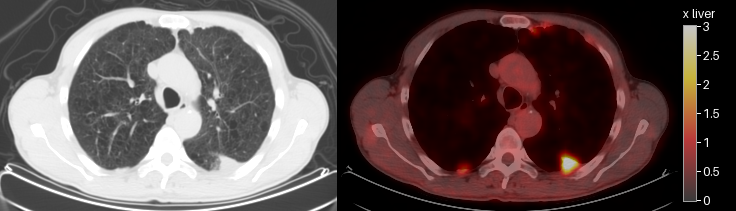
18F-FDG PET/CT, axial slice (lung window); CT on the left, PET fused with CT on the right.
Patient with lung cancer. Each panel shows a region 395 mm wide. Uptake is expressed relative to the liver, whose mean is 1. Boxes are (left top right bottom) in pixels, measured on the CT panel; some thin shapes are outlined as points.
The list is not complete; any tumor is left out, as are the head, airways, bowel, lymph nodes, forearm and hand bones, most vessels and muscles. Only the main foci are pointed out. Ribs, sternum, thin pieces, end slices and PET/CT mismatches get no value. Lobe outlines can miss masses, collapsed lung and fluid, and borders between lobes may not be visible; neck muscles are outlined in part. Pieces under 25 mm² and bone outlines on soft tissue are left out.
Thoracic level.
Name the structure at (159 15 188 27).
Sternum.
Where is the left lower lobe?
At (183 140 220 171).
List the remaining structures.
Left deep back muscles: (169 173 195 191); mean uptake 0.6 times the liver's
Right deep back muscles: (133 172 160 188); mean uptake 0.6 times the liver's
Aorta: (158 54 196 89) and (174 110 200 137); mean uptake 0.7 times the liver's
Right lower lobe: (129 161 138 167)
Right upper lobe: (67 20 175 169); mean uptake 0.2 times the liver's
Left scapula: outline 300,120 306,122 304,130 293,139 288,149 254,180 260,169 271,163 289,146
Vertebrae (parts of two levels): (159 128 178 142) and outline 158,135 170,147 178,143 178,158 194,170 194,177 179,169 169,173 152,169 143,176 139,175 138,170 155,158 155,140 and (161 174 168 187)
Right scapula: outline 34,124 41,126 48,143 55,151 70,163 82,168 91,178 88,179 79,169 60,158 43,137 36,136 31,129 31,126
Left ribs: (258 47 271 67) and (276 89 282 107) and (268 121 279 139) and (180 149 190 162) and outline 259,155 261,155 261,158 245,174 238,178 229,177 236,170
Left upper lobe: (178 26 274 164); mean uptake 0.2 times the liver's
Right ribs: (74 41 90 66) and (61 87 66 103) and (61 119 72 139) and (144 148 153 160) and (79 155 102 174)
Focal uptake in the chest, left of the midline, next to the left upper lobe and the left lower lobe, at (219 154 237 174): peak above 3 times the liver's mean, the top of the scale.